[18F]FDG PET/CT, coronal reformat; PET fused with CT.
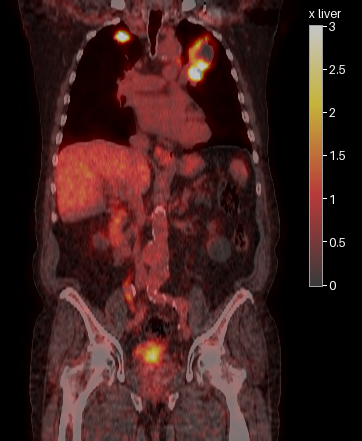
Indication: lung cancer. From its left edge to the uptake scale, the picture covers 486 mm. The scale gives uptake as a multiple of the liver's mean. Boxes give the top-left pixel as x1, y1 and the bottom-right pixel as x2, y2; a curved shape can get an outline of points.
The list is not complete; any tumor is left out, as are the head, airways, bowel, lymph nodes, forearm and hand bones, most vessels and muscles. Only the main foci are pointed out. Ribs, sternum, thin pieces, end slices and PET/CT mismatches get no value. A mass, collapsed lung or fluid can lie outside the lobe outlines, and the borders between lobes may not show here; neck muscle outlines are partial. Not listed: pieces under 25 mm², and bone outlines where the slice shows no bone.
The plane lies in the middle of the trunk.
On this slice:
- Left adrenal: x1=175 y1=203 x2=187 y2=215
- Bladder: x1=133 y1=341 x2=167 y2=362; up to 2.7 x liver
- Left kidney: x1=206 y1=222 x2=230 y2=259
- Right kidney: x1=92 y1=231 x2=107 y2=249
- Liver: x1=56 y1=141 x2=150 y2=221 and x1=109 y1=200 x2=118 y2=205; here 1.1 times the whole liver's mean
- Lower lobe of the left lung: x1=207 y1=103 x2=251 y2=152 and x1=193 y1=144 x2=206 y2=149; about 0.2 x liver
- Lower lobe of the right lung: x1=60 y1=109 x2=135 y2=149; about 0.2 x liver
- Middle lobe of the right lung: x1=65 y1=88 x2=130 y2=124; about 0.2 x liver
- Upper lobe of the left lung: x1=177 y1=22 x2=238 y2=115; about 0.2 x liver
- Upper lobe of the right lung: x1=71 y1=22 x2=140 y2=96; about 0.2 x liver
- Pancreas: x1=193 y1=191 x2=210 y2=205 and x1=126 y1=225 x2=135 y2=237
- Spleen: x1=231 y1=160 x2=247 y2=184; about 0.6 x liver
- Stomach with its contents: x1=176 y1=153 x2=204 y2=177; about 0.8 x liver
- Left lobe of the thyroid: x1=163 y1=0 x2=168 y2=21
- Right lobe of the thyroid: x1=141 y1=3 x2=148 y2=21
- Heart muscle: x1=178 y1=109 x2=211 y2=146; about 0.6 x liver
- Left atrium: x1=136 y1=94 x2=186 y2=140; about 0.7 x liver
- Left ventricle: x1=179 y1=116 x2=198 y2=140
- Aorta: x1=144 y1=206 x2=168 y2=284 and x1=159 y1=41 x2=180 y2=58 and x1=157 y1=172 x2=170 y2=196; about 0.7 x liver
- Left iliac artery: outline 148,285 158,285 157,294 167,294 168,297 181,297 182,300 185,300 186,312 184,315 177,312 172,302 152,302 147,293; about 0.8 x liver
- Right iliac artery: x1=124 y1=285 x2=135 y2=296 and x1=133 y1=313 x2=141 y2=321; about 0.8 x liver
- Left iliac vein: x1=182 y1=325 x2=189 y2=340
- Right iliac vein: x1=125 y1=322 x2=132 y2=331
- IVC: x1=129 y1=131 x2=148 y2=162 and x1=134 y1=238 x2=145 y2=284 and x1=127 y1=188 x2=143 y2=227; about 0.8 x liver
- Portal or splenic vein: x1=182 y1=191 x2=190 y2=202 and x1=117 y1=191 x2=124 y2=199
- Pulmonary artery: x1=123 y1=69 x2=176 y2=90; about 0.7 x liver
- Left gluteus medius: x1=242 y1=303 x2=261 y2=356; about 0.2 x liver
- Right gluteus medius: x1=48 y1=313 x2=71 y2=368; about 0.3 x liver
- Left gluteus minimus: x1=228 y1=310 x2=241 y2=362; about 0.2 x liver
- Right gluteus minimus: x1=67 y1=303 x2=84 y2=359; about 0.3 x liver
- Left iliopsoas muscle: x1=187 y1=288 x2=232 y2=337; about 0.2 x liver
- Right iliopsoas muscle: x1=86 y1=294 x2=126 y2=337; about 0.3 x liver
- Left iliac bone and acetabulum: outline 241,288 248,291 251,296 247,296 243,302 240,302 239,306 229,316 222,341 224,352 221,353 221,356 207,356 206,359 201,359 200,362 193,362 191,366 192,377 188,381 186,375 190,347 193,346 196,338 200,338 201,335 206,335 210,331 210,328 216,324 220,316 225,312 226,307 229,306 234,294 238,294; about 0.4 x liver
- Left ischiopubic ramus and ischium: x1=168 y1=391 x2=177 y2=409
- Right iliac bone and acetabulum: outline 66,288 72,288 73,291 76,291 77,296 85,303 88,312 91,313 97,324 119,344 122,353 123,381 119,381 117,377 117,365 114,365 105,356 92,356 91,350 87,349 90,343 89,335 80,310 73,306 73,303 66,299 65,296 60,296; about 0.4 x liver
- Right ischiopubic ramus: x1=131 y1=394 x2=141 y2=412
- Left clavicle: x1=182 y1=0 x2=194 y2=12
- Right clavicle: x1=111 y1=0 x2=124 y2=8
- Left femur: x1=196 y1=353 x2=248 y2=440; about 0.2 x liver
- Right femur: x1=58 y1=350 x2=114 y2=440; about 0.3 x liver
- Right ribs: x1=105 y1=19 x2=118 y2=24 and x1=86 y1=31 x2=95 y2=40 and x1=77 y1=50 x2=82 y2=58 and x1=70 y1=72 x2=74 y2=83 and x1=64 y1=94 x2=69 y2=102 and x1=61 y1=116 x2=66 y2=124 and x1=56 y1=134 x2=61 y2=143 and x1=53 y1=153 x2=56 y2=165 and x1=51 y1=185 x2=54 y2=193 and x1=52 y1=213 x2=55 y2=221
- Left ribs: x1=188 y1=19 x2=202 y2=24 and x1=212 y1=31 x2=221 y2=40 and x1=226 y1=50 x2=231 y2=58 and x1=231 y1=69 x2=237 y2=80 and x1=238 y1=94 x2=243 y2=102 and x1=242 y1=113 x2=247 y2=121 and x1=248 y1=131 x2=253 y2=140 and x1=253 y1=150 x2=258 y2=162 and x1=256 y1=185 x2=260 y2=193
Increased uptake in or close to the bladder lies at x1=147 y1=350 x2=156 y2=359; up to 2.7 x liver.
Increased uptake in the chest, left of the midline, next to the upper lobe of the left lung covers x1=188 y1=38 x2=209 y2=80 (peak above the display maximum of 3 x liver). There is a focus of increased uptake in the right lung field, in or next to the upper lobe of the right lung (peak above the display maximum of 3 x liver), at x1=115 y1=31 x2=129 y2=43.